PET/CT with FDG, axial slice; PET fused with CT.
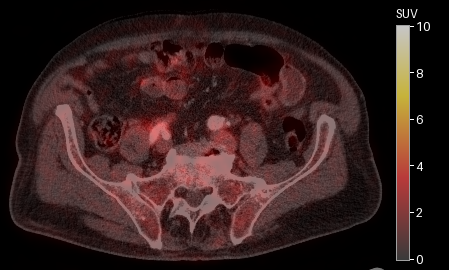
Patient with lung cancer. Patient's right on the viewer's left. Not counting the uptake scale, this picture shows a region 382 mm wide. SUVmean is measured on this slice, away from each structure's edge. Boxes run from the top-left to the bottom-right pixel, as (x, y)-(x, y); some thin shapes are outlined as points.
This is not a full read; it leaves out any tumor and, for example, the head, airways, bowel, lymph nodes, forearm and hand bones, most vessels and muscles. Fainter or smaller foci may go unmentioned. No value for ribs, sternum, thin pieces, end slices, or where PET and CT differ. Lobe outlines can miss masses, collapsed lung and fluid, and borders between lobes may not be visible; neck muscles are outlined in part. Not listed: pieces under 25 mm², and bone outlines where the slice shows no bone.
The slice passes through the pelvis.
Left iliac artery: (208, 116)-(221, 129). The right iliac artery is at (148, 124)-(164, 144). Left iliac vein: (212, 130)-(222, 144). The right iliac vein is at (156, 139)-(168, 152). Left deep back muscles (199, 218)-(225, 249): SUVmean 0.9. Right deep back muscles (163, 221)-(187, 249): SUVmean 0.6. Left gluteus maximus at (263, 227)-(275, 232). Right gluteus maximus, (77, 216)-(136, 241), SUVmean 0.9. Left gluteus medius, outline (336, 141) (344, 158) (345, 175) (341, 187) (272, 223) (263, 223) (265, 211) (280, 196) (323, 166), SUVmean 0.8. Right gluteus medius, outline (45, 134) (53, 141) (56, 161) (61, 169) (118, 204) (127, 215) (127, 223) (109, 220) (79, 206) (54, 203) (40, 195) (35, 187) (35, 167) (39, 142), SUVmean 0.8. Right gluteus minimus: outline (55, 124) (61, 127) (65, 152) (78, 173) (69, 172) (60, 163) (59, 154) (55, 149). Left psoas, (239, 125)-(265, 164), SUVmean 1.1. Left iliacus outline (313, 136) (312, 153) (301, 169) (278, 180) (263, 177) (260, 168) (266, 165) (285, 159) (298, 161): SUVmean 0.8. Right iliopsoas (79, 127)-(147, 178): SUVmean 1.2. The left ilium is at outline (322, 113) (335, 122) (324, 158) (315, 169) (283, 189) (262, 208) (251, 225) (250, 235) (239, 243) (232, 243) (229, 237) (232, 216) (239, 205) (259, 190) (260, 179) (268, 185) (278, 184) (305, 166) (316, 144) (317, 118), SUVmean 1.5. The right ilium is at outline (62, 104) (70, 108) (76, 141) (85, 163) (106, 181) (121, 182) (126, 174) (131, 174) (131, 189) (159, 218) (159, 249) (151, 247) (140, 234) (115, 197) (74, 166) (66, 147) (62, 121) (55, 113) (57, 105), SUVmean 1.5. Sacrum, (131, 151)-(261, 229), SUVmean 1.6.